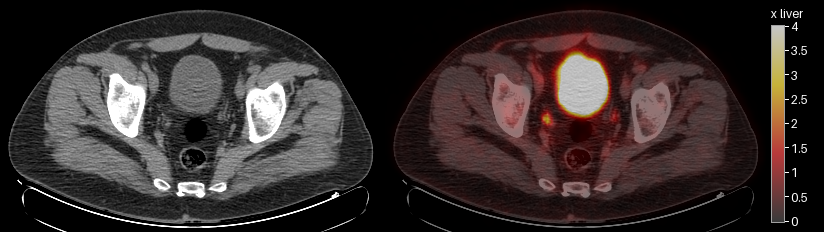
PET/CT with FDG, axial view; CT on the left, PET fused with CT on the right.
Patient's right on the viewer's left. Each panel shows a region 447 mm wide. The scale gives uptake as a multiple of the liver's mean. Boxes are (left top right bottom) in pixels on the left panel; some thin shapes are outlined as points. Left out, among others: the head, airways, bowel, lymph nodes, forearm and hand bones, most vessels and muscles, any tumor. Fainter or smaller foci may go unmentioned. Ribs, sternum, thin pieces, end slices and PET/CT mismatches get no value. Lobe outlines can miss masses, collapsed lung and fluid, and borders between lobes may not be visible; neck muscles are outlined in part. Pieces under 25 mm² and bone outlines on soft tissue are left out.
The slice passes through the pelvis.
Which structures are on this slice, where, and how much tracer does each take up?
On this slice:
Urinary bladder: (170 56 220 109); peak above 4 times the liver's mean, the top of the scale
Left external iliac artery: (237 78 243 85)
Right external iliac or femoral artery: (142 64 149 73)
Left external iliac vein: (235 85 243 98)
Right external iliac vein: (148 73 157 92)
Left gluteus maximus: (229 138 335 195); mean uptake 0.2 times the liver's
Right gluteus maximus: (48 125 152 192); mean uptake 0.3 times the liver's
Left gluteus medius: (293 92 338 143); mean uptake 0.2 times the liver's
Right gluteus medius: (47 78 87 132); mean uptake 0.3 times the liver's
Left gluteus minimus: outline 300,87 307,87 310,95 291,127 277,138 276,134; mean uptake 0.3 times the liver's
Right gluteus minimus: (79 75 112 128); mean uptake 0.3 times the liver's
Left iliopsoas: (247 63 301 87); mean uptake 0.3 times the liver's
Right iliopsoas: (97 55 145 86); mean uptake 0.3 times the liver's
Left ilium and acetabulum: (247 83 285 142); mean uptake 0.4 times the liver's
Right ilium and acetabulum: (107 74 144 137); mean uptake 0.6 times the liver's
Sacrum: (177 182 204 196) and (154 179 169 189) and (210 183 225 191)
Further areas of uptake in the abdomen or pelvis: (158 115 165 123); peak uptake 2.9 times the liver's mean.